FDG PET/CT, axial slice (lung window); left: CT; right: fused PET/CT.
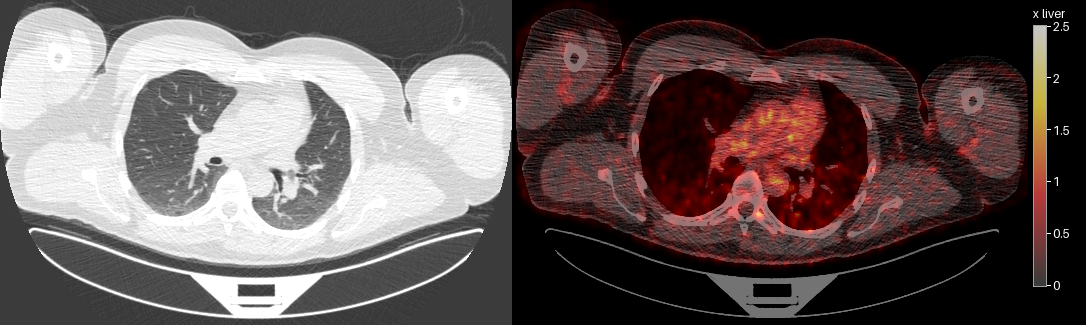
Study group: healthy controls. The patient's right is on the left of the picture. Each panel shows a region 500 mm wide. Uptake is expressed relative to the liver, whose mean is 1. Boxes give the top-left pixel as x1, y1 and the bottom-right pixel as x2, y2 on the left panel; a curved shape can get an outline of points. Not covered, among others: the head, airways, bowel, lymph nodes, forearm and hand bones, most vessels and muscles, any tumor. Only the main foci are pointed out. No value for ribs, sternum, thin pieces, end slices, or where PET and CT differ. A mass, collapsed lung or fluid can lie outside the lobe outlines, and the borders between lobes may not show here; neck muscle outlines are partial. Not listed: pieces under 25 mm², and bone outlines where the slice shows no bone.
The slice passes through the chest.
[{"structure": "left lower lobe", "location": "x1=252 y1=186 x2=321 y2=229", "uptake": "mean uptake 0.5 times the liver's"}, {"structure": "right lower lobe", "location": "x1=135 y1=163 x2=226 y2=216", "uptake": "mean uptake 0.5 times the liver's"}, {"structure": "left upper lobe", "location": "x1=295 y1=82 x2=350 y2=214", "uptake": "mean uptake 0.3 times the liver's"}, {"structure": "right upper lobe", "location": "x1=124 y1=71 x2=234 y2=186", "uptake": "mean uptake 0.2 times the liver's"}, {"structure": "aorta", "location": "x1=238 y1=101 x2=268 y2=131 and x1=247 y1=172 x2=272 y2=196", "uptake": "mean uptake 1.0 times the liver's"}, {"structure": "pulmonary artery", "location": "x1=268 y1=101 x2=300 y2=143 and x1=206 y1=136 x2=260 y2=155 and x1=289 y1=189 x2=294 y2=195", "uptake": "mean uptake 1.0 times the liver's"}, {"structure": "left deep back muscles", "location": "x1=232 y1=224 x2=263 y2=248", "uptake": "mean uptake 0.1 times the liver's"}, {"structure": "right deep back muscles", "location": "x1=191 y1=221 x2=223 y2=238", "uptake": "mean uptake 0.3 times the liver's"}, {"structure": "left humerus", "location": "x1=445 y1=87 x2=467 y2=113", "uptake": "mean uptake 0.2 times the liver's"}, {"structure": "right humerus", "location": "x1=47 y1=42 x2=71 y2=71", "uptake": "mean uptake 0.2 times the liver's"}, {"structure": "left scapula", "location": "outline 379,197 383,197 386,201 383,206 367,210 352,229 337,236 332,235 334,231 344,231 353,226 358,221 363,208"}, {"structure": "right scapula", "location": "outline 89,168 95,172 97,188 101,198 113,211 127,216 127,220 113,213 99,198 95,186 83,178 82,172"}, {"structure": "sternum", "location": "x1=233 y1=66 x2=265 y2=82"}, {"structure": "vertebrae (parts of two levels)", "location": "x1=218 y1=172 x2=245 y2=192 and outline 243,193 242,211 259,227 259,232 249,228 240,218 231,220 238,211 238,204 233,200 226,200 220,206 220,211 227,218 225,220 212,215 205,222 195,225 198,218 211,214 217,206 218,195 242,196 and x1=224 y1=224 x2=231 y2=234"}, {"structure": "right ribs", "location": "x1=184 y1=62 x2=202 y2=69 and x1=132 y1=75 x2=145 y2=95 and x1=117 y1=133 x2=122 y2=155 and x1=120 y1=173 x2=130 y2=195 and outline 213,194 214,205 190,225 164,225 149,218 149,215 171,218 187,215 205,205"}, {"structure": "left ribs", "location": "x1=302 y1=75 x2=314 y2=80 and x1=346 y1=106 x2=354 y2=128 and x1=351 y1=159 x2=359 y2=180 and x1=338 y1=192 x2=348 y2=212 and outline 248,198 256,214 275,229 300,230 318,223 323,225 308,237 272,234 262,230 247,213 244,206"}]